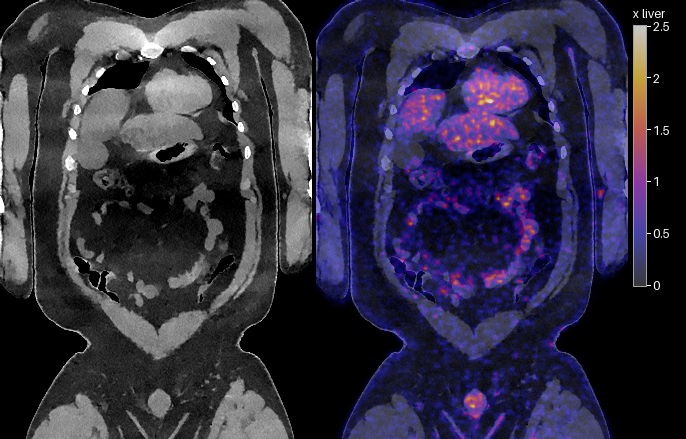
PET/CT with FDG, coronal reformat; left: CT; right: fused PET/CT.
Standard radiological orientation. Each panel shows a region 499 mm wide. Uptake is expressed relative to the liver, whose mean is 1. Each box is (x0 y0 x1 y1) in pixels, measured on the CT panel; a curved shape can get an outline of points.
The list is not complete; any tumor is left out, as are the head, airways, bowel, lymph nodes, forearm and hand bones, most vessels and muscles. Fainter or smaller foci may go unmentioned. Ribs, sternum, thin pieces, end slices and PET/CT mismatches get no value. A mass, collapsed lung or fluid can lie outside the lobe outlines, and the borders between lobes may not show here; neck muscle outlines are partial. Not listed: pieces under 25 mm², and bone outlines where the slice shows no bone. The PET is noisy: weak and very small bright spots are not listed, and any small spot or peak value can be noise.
The plane lies in the front part of the trunk.
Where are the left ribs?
At (182 46 194 50) and (207 58 214 64) and (221 76 226 84) and (232 101 237 110) and (238 123 243 130) and (244 146 249 158).
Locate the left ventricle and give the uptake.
At (188 83 206 103); about 0.9 x liver.
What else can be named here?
Sternum: (141 41 161 58)
Gallbladder: (85 158 103 168); about 0.5 x liver
Right ventricle: (145 69 190 114); about 1.1 x liver
Middle lobe of the right lung: (88 68 142 92); about 0.1 x liver
Stomach with its contents: (147 138 196 163); about 0.4 x liver; in or next to it: up to 2.0 x liver
Upper lobe of the left lung: outline 182,51 190,51 209,60 223,83 226,97 231,101 232,119 226,117 222,112 225,101 218,83 210,78 204,70 189,63 183,57; about 0.1 x liver
Liver: (124 113 202 149) and (80 88 128 160); here 0.9 times the whole liver's mean
Right ribs: (96 68 104 77) and (82 85 88 94) and (74 105 79 114) and (69 129 75 139) and (65 156 73 170)
Upper lobe of the right lung: (108 60 146 75); about 0.1 x liver
Left humerus: (306 126 311 172) and (309 179 311 189)
Heart muscle: (180 75 212 108); about 0.9 x liver